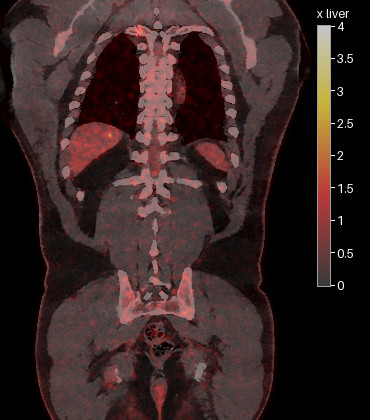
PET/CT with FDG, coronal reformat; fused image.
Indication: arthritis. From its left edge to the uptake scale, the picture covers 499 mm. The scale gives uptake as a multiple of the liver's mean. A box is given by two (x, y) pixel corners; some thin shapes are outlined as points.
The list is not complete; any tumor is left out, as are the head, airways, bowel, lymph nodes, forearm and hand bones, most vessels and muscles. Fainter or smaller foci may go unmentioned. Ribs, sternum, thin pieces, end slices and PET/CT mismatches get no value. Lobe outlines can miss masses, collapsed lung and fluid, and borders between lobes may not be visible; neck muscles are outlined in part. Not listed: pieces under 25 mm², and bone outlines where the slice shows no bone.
The plane lies in the back part of the trunk.
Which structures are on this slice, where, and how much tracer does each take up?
Liver, (67, 121)-(121, 175), mean uptake on this slice 0.9 times the whole liver's mean. The left lower lobe is at (175, 44)-(225, 140), mean uptake 0.3 times the liver's. Right lower lobe, (77, 49)-(139, 135), mean uptake 0.3 times the liver's. Left upper lobe at outline (193, 30) (210, 46) (213, 55) (196, 45) (180, 44) (184, 37). Right upper lobe: (100, 31)-(134, 53). Spleen, (196, 141)-(228, 169), mean uptake 0.8 times the liver's. Aorta: (175, 79)-(185, 103). Left deep back muscles, (158, 185)-(205, 283) and (159, 0)-(178, 26) and (175, 172)-(178, 174), mean uptake 0.2 times the liver's. Right deep back muscles, (110, 201)-(152, 290) and (133, 0)-(154, 26), mean uptake 0.2 times the liver's. Left gluteus maximus (205, 275)-(259, 419): mean uptake 0.2 times the liver's. Right gluteus maximus (51, 280)-(109, 419): mean uptake 0.2 times the liver's. The left gluteus medius is at (196, 291)-(203, 308). Right gluteus medius (98, 272)-(118, 326): mean uptake 0.2 times the liver's. Left ilium (177, 266)-(193, 318): mean uptake 0.8 times the liver's. Left ischium at (193, 361)-(205, 380). Right ilium (118, 269)-(132, 323): mean uptake 0.7 times the liver's. Right ischium at (114, 367)-(121, 381). Sacrum, (130, 292)-(181, 319) and (160, 290)-(167, 298) and (143, 292)-(150, 298), mean uptake 0.6 times the liver's. Left scapula, outline (222, 0) (230, 0) (230, 6) (242, 24) (244, 33) (254, 40) (256, 63) (251, 66) (247, 66) (247, 49) (241, 34) (241, 26) (232, 11), mean uptake 0.6 times the liver's. Right scapula outline (88, 0) (92, 1) (84, 7) (81, 13) (76, 15) (71, 24) (70, 33) (65, 37) (62, 48) (55, 55) (53, 49) (58, 31) (65, 30) (69, 26) (74, 15): mean uptake 0.7 times the liver's. The vertebrae (parts of 17 levels) are at (154, 7)-(158, 14) and (152, 20)-(160, 26) and (138, 24)-(156, 38) and (160, 25)-(178, 39) and (147, 37)-(153, 55) and (163, 37)-(167, 55) and (144, 56)-(167, 70) and (143, 71)-(167, 84) and (143, 86)-(167, 99) and (142, 101)-(167, 115) and (143, 116)-(165, 130) and (142, 131)-(150, 145) and (158, 132)-(165, 144) and (140, 150)-(146, 160) and (160, 150)-(167, 161) and (138, 169)-(151, 194) and (155, 169)-(171, 194) and (138, 186)-(146, 198) and (164, 187)-(169, 196) and (130, 195)-(132, 198) and (143, 196)-(165, 215) and (138, 206)-(142, 215) and (168, 209)-(170, 213) and (152, 217)-(157, 231) and (149, 240)-(157, 254) and (152, 260)-(157, 271) and (149, 276)-(168, 286) and (141, 285)-(146, 289), mean uptake 0.7 times the liver's. Right ribs at (124, 26)-(137, 34) and (97, 32)-(111, 41) and (137, 42)-(145, 49) and (87, 54)-(95, 63) and (140, 54)-(146, 61) and (140, 67)-(145, 78) and (82, 71)-(89, 79) and (140, 82)-(143, 91) and (75, 87)-(84, 95) and (138, 97)-(143, 108) and (69, 101)-(79, 109) and (137, 112)-(142, 123) and (65, 116)-(73, 125) and (136, 131)-(141, 140) and (61, 137)-(68, 148) and (132, 151)-(138, 161) and (63, 166)-(69, 176) and (112, 176)-(134, 185) and (77, 190)-(83, 199). Left ribs: (179, 25)-(212, 34) and (170, 42)-(178, 49) and (214, 46)-(222, 54) and (168, 54)-(174, 64) and (219, 65)-(228, 73) and (167, 67)-(171, 76) and (221, 81)-(231, 89) and (166, 84)-(171, 93) and (224, 95)-(234, 103) and (166, 97)-(171, 108) and (226, 109)-(234, 118) and (166, 112)-(171, 123) and (228, 127)-(236, 136) and (168, 132)-(176, 140) and (230, 152)-(237, 166) and (169, 152)-(179, 160) and (177, 179)-(201, 188) and (216, 181)-(225, 191).
Focal uptake in the chest, right of the midline, next to the spine and a right rib, at (136, 29)-(139, 35): peak uptake 1.7 times the liver's mean. At the edge of a vertebra, degenerative change or muscle can take up FDG; infection, inflammation or a tumor can look the same.